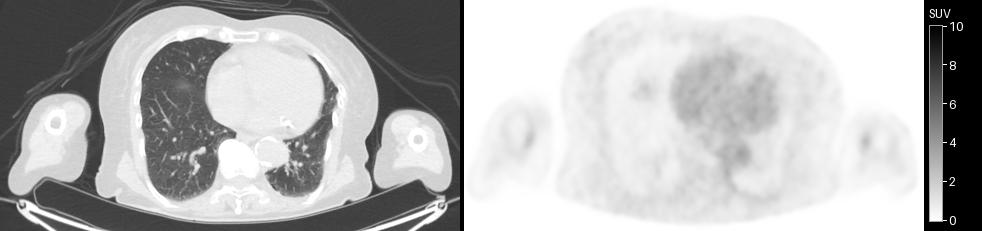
PET/CT with FDG, transverse slice (lung window); left: CT; right: PET, darker meaning more uptake.
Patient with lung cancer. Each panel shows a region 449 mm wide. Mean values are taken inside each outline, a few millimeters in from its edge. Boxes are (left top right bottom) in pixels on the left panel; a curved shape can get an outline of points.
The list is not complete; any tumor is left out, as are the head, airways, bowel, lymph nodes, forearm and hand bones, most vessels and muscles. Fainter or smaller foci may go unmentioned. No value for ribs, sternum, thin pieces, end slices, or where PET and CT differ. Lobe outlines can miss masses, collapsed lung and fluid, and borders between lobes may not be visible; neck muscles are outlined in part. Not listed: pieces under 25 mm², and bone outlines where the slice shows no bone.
Chest.
Structures:
- Left lower lobe: (265 114 332 197); SUVmean 0.9
- Right lower lobe: (140 84 235 200); SUVmean 0.7
- Right middle lobe: (142 37 230 93); SUVmean 0.5
- Left upper lobe: outline 311,57 323,66 327,76 338,89 332,113 321,114 324,81
- Myocardium: outline 293,59 306,60 315,67 323,91 317,116 309,126 299,131 291,131 285,125 301,121 313,106 316,89 310,71 296,65 275,83 257,88 274,69; SUVmean 1.8
- Left atrium: (244 103 281 129); SUVmean 2.6
- Right atrium: (205 67 247 123); SUVmean 2.7
- Left ventricle: (256 66 315 124); SUVmean 2.6
- Right ventricle: (232 47 292 87); SUVmean 2.4
- Aorta: (256 137 287 165); SUVmean 2.9
- Left deep back muscles: (243 197 280 211)
- Right deep back muscles: (199 196 234 211); SUVmean 1.2
- Left humerus: (408 128 427 149); SUVmean 0.5
- Right humerus: (45 109 65 134); SUVmean 0.6
- Sternum: (225 29 258 40)
- Vertebrae (parts of two levels): (220 145 257 178) and (210 186 268 203) and (236 200 240 212); SUVmean 1.5
- Right ribs: (159 32 180 47) and (136 71 141 85) and (135 94 139 105) and (136 115 141 127) and (140 140 144 157) and (148 185 176 207)
- Left ribs: (316 56 330 73) and (339 86 344 96) and (338 96 342 107) and (332 113 337 125) and (324 141 330 161) and (302 188 321 203)